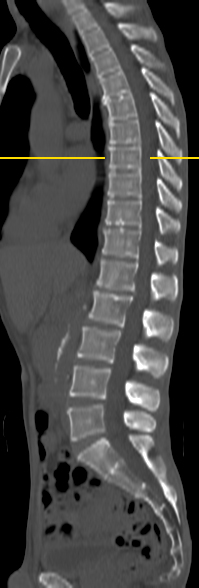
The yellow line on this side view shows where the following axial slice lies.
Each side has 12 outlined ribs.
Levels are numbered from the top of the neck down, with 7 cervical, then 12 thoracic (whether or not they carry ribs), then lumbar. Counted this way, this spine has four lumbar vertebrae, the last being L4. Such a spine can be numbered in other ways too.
The line crosses the T8 vertebral body.
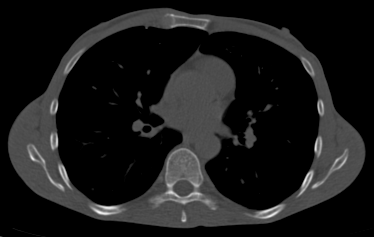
Axial CT, bone window.
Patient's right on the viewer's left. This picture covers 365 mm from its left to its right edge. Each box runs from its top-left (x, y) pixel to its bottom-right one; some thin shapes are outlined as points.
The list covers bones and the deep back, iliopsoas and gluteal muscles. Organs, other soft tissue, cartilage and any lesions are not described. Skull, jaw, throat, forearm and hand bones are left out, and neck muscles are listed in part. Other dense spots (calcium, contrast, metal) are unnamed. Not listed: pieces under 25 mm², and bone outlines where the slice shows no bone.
Part of T7: (181, 211) to (186, 220). T8 vertebra: (149, 148) to (217, 208). The left 4th rib is at (301, 58) to (314, 76). Left 5th rib: (318, 100) to (323, 116). Left 6th rib: (315, 137) to (321, 156). Left 7th rib: (296, 171) to (312, 197). The left 8th rib is at (245, 205) to (283, 217). Right 4th rib: (64, 51) to (81, 74). Right 5th rib: (50, 100) to (57, 114). Right 6th rib: (50, 132) to (57, 150). Right 7th rib: (59, 165) to (72, 190). The right 8th rib is at (90, 205) to (126, 214). Sternum at (169, 14) to (208, 28). The left scapula is at (312, 150) to (348, 187). Right scapula at outline (29, 144) (34, 145) (44, 159) (49, 175) (53, 180) (60, 183) (63, 189) (55, 186) (49, 180) (43, 167) (30, 158) (27, 151). Left deep back muscles: (189, 205) to (231, 224). Right deep back muscles: (138, 203) to (178, 222).